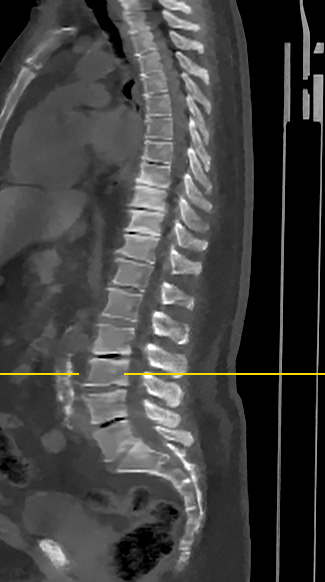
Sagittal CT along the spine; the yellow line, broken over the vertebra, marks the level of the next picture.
The line crosses the L3 vertebral body.
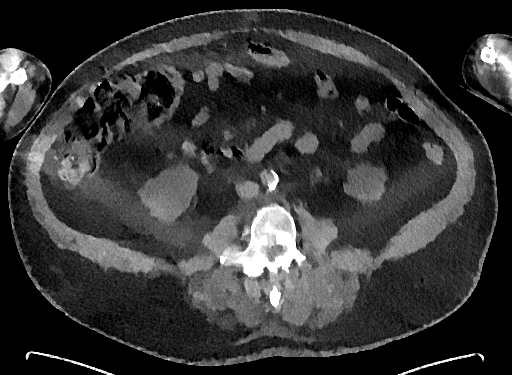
CT, axial slice, soft-tissue window.
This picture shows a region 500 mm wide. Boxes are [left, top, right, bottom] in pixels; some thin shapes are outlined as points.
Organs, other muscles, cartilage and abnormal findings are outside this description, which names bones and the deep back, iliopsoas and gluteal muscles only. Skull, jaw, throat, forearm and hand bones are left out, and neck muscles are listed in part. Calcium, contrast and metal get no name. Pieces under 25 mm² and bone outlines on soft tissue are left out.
| Structure | Location |
|---|---|
| part of L2 | [270, 289, 280, 304] and [253, 264, 261, 275] |
| L3 vertebra | [219, 207, 304, 275] |
| left deep back muscles | [281, 264, 353, 323] |
| right deep back muscles | [191, 268, 265, 323] |
| left psoas | [297, 208, 334, 250] |
| right psoas | [208, 216, 239, 252] |